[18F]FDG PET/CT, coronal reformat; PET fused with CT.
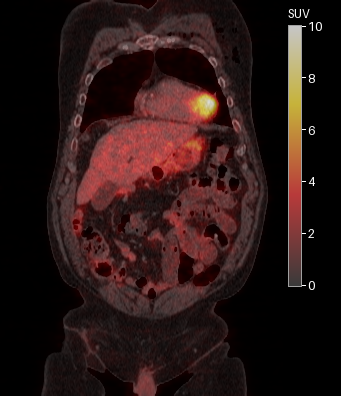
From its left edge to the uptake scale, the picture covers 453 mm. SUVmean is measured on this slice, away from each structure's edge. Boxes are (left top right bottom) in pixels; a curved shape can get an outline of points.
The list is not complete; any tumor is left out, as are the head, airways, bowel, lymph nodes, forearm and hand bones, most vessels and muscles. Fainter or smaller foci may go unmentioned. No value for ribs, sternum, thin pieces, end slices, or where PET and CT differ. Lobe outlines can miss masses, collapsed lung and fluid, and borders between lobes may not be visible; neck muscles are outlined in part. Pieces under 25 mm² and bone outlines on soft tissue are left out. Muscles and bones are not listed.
The plane lies in the front part of the trunk.
On this slice:
- Gallbladder: (91 180 117 209); SUVmean about 1.6
- Liver: (76 120 197 204); SUVmean about 2.6
- Right middle lobe: (81 81 140 130); SUVmean about 0.4
- Left upper lobe: outline 160,49 169,49 170,51 187,49 201,54 205,58 213,69 220,93 225,99 231,125 224,125 214,121 220,106 215,93 211,93 198,83 189,82 178,76 168,74 157,65 156,54; SUVmean about 0.5
- Right upper lobe: (93 51 151 82); SUVmean about 0.5
- Stomach: (145 137 201 179); SUVmean about 3.2
- Myocardium: (190 92 214 115); peak SUV 9.9 in this picture
- Right atrium: (133 94 142 106) and (146 92 151 100)
- Right ventricle: (146 79 205 123); SUVmean about 1.8
- Portal and splenic vein: (131 154 135 155)